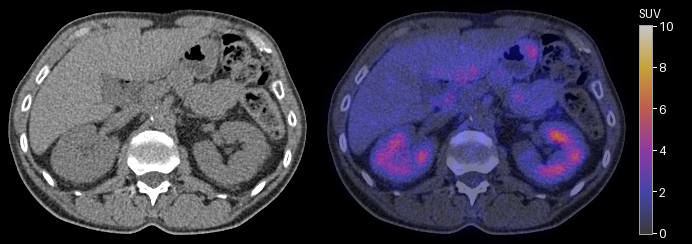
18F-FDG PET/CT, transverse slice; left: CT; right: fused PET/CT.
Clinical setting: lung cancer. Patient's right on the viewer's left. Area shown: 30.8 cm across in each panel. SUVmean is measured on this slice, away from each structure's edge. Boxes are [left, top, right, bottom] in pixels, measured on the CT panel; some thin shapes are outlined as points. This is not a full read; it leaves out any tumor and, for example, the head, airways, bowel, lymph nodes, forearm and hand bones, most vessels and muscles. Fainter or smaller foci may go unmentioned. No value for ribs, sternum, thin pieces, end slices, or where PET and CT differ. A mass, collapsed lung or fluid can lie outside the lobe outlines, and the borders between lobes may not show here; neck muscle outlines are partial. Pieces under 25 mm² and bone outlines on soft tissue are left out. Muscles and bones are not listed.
Abdominal level.
Outlined structures:
Gallbladder: [101, 75, 115, 95]
Left kidney: [193, 121, 267, 183]; SUVmean about 3.0
Right kidney: [51, 124, 118, 181]; SUVmean about 3.0
Liver: [28, 28, 206, 154]; SUVmean about 1.5
Pancreas: [148, 68, 192, 92]; SUVmean about 1.9
Stomach: [173, 38, 218, 78]; SUVmean about 1.8; within 1 cm of its outline or inside it: peak SUV 4.2 in this picture
Aorta: [151, 105, 174, 127]; SUVmean about 1.0
Inferior vena cava: [122, 102, 143, 117]
Portal and splenic vein: [147, 87, 167, 94]
Increased uptake in or close to the left kidney lies at [224, 165, 245, 174], [230, 130, 249, 143] and [251, 151, 260, 162]; highest among them: peak SUV 6.6 in this picture. On PET there is increased uptake at [59, 154, 68, 161], [70, 137, 81, 153] and [99, 152, 106, 161], in or next to the right kidney (highest among them: peak SUV 5.0 in this picture).